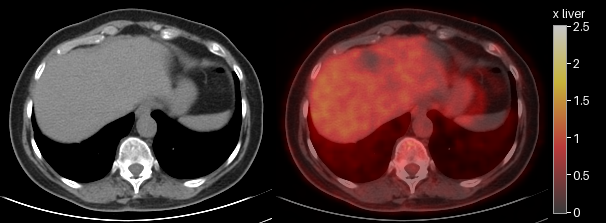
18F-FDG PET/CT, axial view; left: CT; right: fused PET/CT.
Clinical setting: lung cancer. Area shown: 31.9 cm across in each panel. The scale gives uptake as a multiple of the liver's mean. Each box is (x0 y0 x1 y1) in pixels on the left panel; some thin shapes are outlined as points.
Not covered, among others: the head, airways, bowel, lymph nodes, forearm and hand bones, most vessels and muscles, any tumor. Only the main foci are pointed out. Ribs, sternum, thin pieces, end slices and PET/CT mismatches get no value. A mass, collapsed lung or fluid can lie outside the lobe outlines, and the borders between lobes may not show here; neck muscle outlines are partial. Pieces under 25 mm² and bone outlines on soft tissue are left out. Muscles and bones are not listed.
Level of the lung bases and upper abdomen.
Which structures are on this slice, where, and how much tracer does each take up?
[{"structure": "liver", "location": "(35 37 172 141)", "uptake": "mean uptake on this slice 0.9 times the whole liver's mean"}, {"structure": "left lower lobe", "location": "(151 75 240 178)", "uptake": "mean uptake 0.3 times the liver's"}, {"structure": "right lower lobe", "location": "(32 114 134 182)", "uptake": "mean uptake 0.5 times the liver's"}, {"structure": "spleen", "location": "(181 111 228 129)"}, {"structure": "stomach", "location": "(164 79 196 114)", "uptake": "mean uptake 0.7 times the liver's"}, {"structure": "aorta", "location": "(136 116 157 137)", "uptake": "mean uptake 0.6 times the liver's"}, {"structure": "inferior vena cava", "location": "(112 106 128 118)"}]